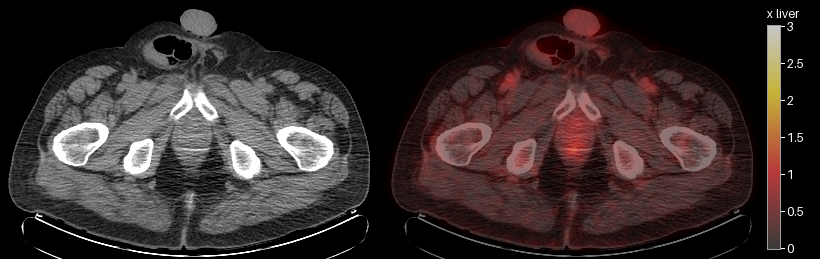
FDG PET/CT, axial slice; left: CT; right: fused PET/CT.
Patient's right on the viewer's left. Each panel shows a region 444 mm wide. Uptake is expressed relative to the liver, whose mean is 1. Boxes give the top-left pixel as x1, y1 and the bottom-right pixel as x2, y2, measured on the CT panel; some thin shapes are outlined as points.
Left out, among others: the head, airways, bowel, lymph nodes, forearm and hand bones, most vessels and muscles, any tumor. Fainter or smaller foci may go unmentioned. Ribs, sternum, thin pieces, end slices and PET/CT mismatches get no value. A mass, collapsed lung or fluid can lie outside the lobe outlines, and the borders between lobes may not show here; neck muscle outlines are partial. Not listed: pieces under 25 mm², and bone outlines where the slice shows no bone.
Pelvic level.
On this slice:
- Left gluteus maximus: x1=203 y1=172 x2=340 y2=233; about 0.2 x liver
- Right gluteus maximus: x1=42 y1=162 x2=168 y2=229; about 0.2 x liver
- Left iliopsoas muscle: x1=278 y1=99 x2=300 y2=121; about 0.2 x liver
- Right iliopsoas muscle: x1=90 y1=93 x2=111 y2=118; about 0.3 x liver
- Left ischium: x1=230 y1=141 x2=259 y2=177; about 0.4 x liver
- Left pubis: x1=194 y1=90 x2=217 y2=121; about 0.4 x liver
- Right ischium: x1=124 y1=139 x2=152 y2=174; about 0.5 x liver
- Right pubis: x1=170 y1=90 x2=192 y2=119; about 0.4 x liver
- Left femur: x1=277 y1=126 x2=333 y2=171; about 0.3 x liver
- Right femur: x1=53 y1=122 x2=108 y2=165; about 0.4 x liver